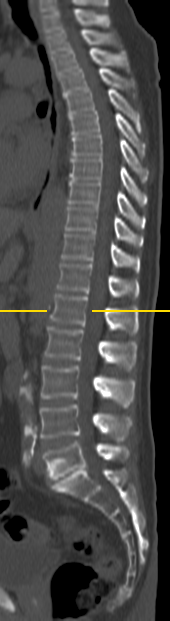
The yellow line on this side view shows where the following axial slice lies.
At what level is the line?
Level: L1.
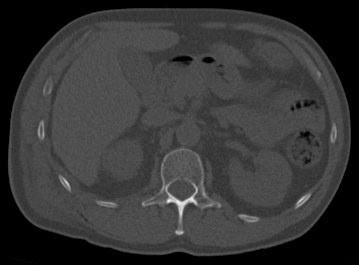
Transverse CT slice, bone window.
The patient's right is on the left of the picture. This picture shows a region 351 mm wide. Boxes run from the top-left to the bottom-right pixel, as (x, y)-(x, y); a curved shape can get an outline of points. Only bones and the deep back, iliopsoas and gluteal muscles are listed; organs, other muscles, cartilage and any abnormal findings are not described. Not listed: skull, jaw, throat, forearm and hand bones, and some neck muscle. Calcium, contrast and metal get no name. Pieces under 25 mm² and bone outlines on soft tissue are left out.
On this slice:
- L1 vertebra: outline (176, 148) (189, 148) (198, 154) (203, 168) (204, 193) (220, 204) (220, 207) (203, 209) (193, 203) (185, 204) (181, 214) (183, 233) (176, 233) (179, 211) (175, 203) (170, 201) (163, 206) (142, 204) (162, 189) (162, 161) (165, 154)
- Left 10th rib: (330, 123)-(335, 140)
- Left 11th rib: (295, 192)-(310, 207)
- Left 12th rib: (239, 214)-(259, 220)
- Right 9th rib: (44, 78)-(52, 94)
- Right 10th rib: (39, 119)-(44, 138)
- Right 11th rib: (60, 175)-(69, 189)
- Right 12th rib: (96, 201)-(115, 206)
- Left deep back muscles: (187, 210)-(267, 243)
- Right deep back muscles: (90, 208)-(175, 240)
- Right psoas: (151, 170)-(155, 184)